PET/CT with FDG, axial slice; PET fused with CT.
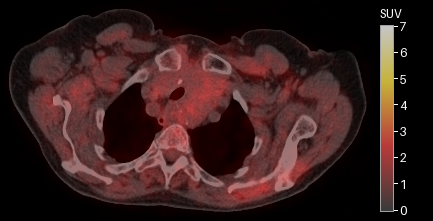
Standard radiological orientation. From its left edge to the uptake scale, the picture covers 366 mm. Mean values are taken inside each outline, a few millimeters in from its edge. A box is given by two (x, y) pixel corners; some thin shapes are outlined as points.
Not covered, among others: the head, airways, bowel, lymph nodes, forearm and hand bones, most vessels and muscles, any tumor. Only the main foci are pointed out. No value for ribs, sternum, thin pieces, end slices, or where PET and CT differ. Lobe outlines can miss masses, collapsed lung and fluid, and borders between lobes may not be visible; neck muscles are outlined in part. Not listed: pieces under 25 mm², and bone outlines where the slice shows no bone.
The slice passes through the chest.
Anatomy and uptake:
Left upper lobe: (190, 101)-(253, 174); SUVmean 0.4
Right upper lobe: (104, 84)-(160, 161); SUVmean 0.4
Left thyroid lobe: (183, 80)-(196, 95)
Right thyroid lobe: (163, 83)-(177, 95)
Left deep back muscles: (173, 173)-(196, 189); SUVmean 1.0
Right deep back muscles: (136, 169)-(163, 186); SUVmean 1.2
Left clavicle: (202, 53)-(232, 74); SUVmean 0.6
Right clavicle: (153, 49)-(182, 70); SUVmean 1.1
Left scapula: outline (303, 115) (314, 120) (316, 129) (296, 145) (296, 163) (290, 174) (293, 183) (275, 190) (271, 179) (230, 191) (229, 186) (234, 183) (246, 182) (253, 177) (257, 180) (274, 170) (288, 135); SUVmean 0.8
Right scapula: outline (56, 95) (70, 103) (66, 131) (77, 157) (86, 167) (110, 177) (109, 182) (84, 171) (72, 172) (63, 166) (63, 161) (71, 157) (72, 149) (63, 134) (65, 110) (53, 102)
Vertebrae (parts of two levels): (157, 124)-(187, 151) and (136, 152)-(164, 171) and (174, 156)-(198, 180) and (162, 164)-(183, 183); SUVmean 1.6
Right ribs: (122, 70)-(146, 91) and (97, 110)-(104, 129) and outline (154, 141) (156, 143) (154, 152) (135, 167) (124, 172) (111, 172) (107, 169) (108, 166) (116, 166) (137, 159) (150, 148) and (94, 145)-(104, 160)
Left ribs: (233, 92)-(247, 112) and (251, 138)-(261, 154) and (187, 150)-(223, 185) and (234, 167)-(247, 177)